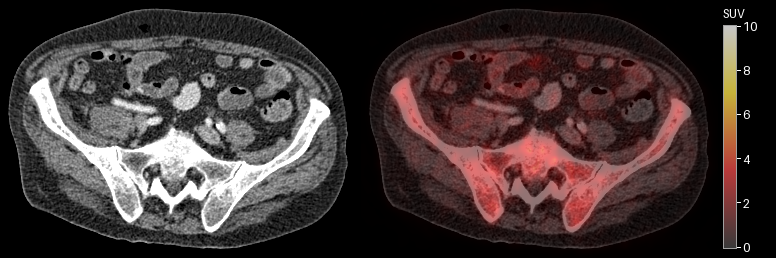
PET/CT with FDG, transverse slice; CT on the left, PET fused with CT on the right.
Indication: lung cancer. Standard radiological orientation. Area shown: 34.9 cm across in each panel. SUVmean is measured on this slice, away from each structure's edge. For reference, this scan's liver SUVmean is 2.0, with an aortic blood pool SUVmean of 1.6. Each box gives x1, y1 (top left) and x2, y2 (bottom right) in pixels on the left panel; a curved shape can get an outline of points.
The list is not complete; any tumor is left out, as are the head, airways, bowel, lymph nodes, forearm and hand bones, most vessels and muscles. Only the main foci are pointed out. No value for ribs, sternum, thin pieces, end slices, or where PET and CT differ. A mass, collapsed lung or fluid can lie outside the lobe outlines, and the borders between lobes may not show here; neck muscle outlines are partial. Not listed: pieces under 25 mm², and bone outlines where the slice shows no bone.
The slice passes through the pelvis.
Outlined structures:
- Left iliac artery: x1=216 y1=121 x2=226 y2=132
- Right iliac artery: x1=113 y1=99 x2=152 y2=111
- Left iliac vein: x1=198 y1=126 x2=220 y2=145; SUVmean about 1.2, below the liver
- Right iliac vein: x1=133 y1=115 x2=146 y2=128
- Left deep back muscles: x1=175 y1=206 x2=198 y2=234; SUVmean about 0.7
- Right deep back muscles: x1=141 y1=203 x2=165 y2=228; SUVmean about 0.6
- Left gluteus maximus: x1=230 y1=201 x2=285 y2=228; SUVmean about 0.5
- Right gluteus maximus: x1=58 y1=181 x2=109 y2=215; SUVmean about 0.6
- Left gluteus medius: outline 324,136 329,136 332,142 331,165 314,185 242,205 242,199 250,190 272,176 297,169 311,159; SUVmean about 0.7
- Right gluteus medius: outline 32,124 48,132 85,164 97,169 106,186 96,191 47,165 30,135; SUVmean about 0.8
- Left gluteus minimus: x1=275 y1=146 x2=314 y2=174
- Right gluteus minimus: x1=49 y1=130 x2=61 y2=140
- Left iliacus: outline 304,110 302,125 285,151 271,160 247,160 246,153 291,135; SUVmean about 1.0
- Left psoas: x1=227 y1=121 x2=254 y2=148; SUVmean about 0.7
- Right iliopsoas: x1=59 y1=106 x2=132 y2=145; SUVmean about 1.2
- Left ilium: outline 310,99 325,104 329,112 318,124 305,151 250,186 225,220 214,231 207,231 202,223 201,210 210,193 231,181 242,162 261,166 285,152 303,125 310,109; SUVmean about 2.5
- Right ilium: outline 42,78 48,79 52,98 65,126 90,146 114,147 118,165 134,186 141,207 140,214 131,222 127,222 116,208 101,170 77,146 45,123 38,102 30,92 33,84; SUVmean about 2.6
- Sacrum: x1=118 y1=129 x2=238 y2=212; SUVmean about 2.9